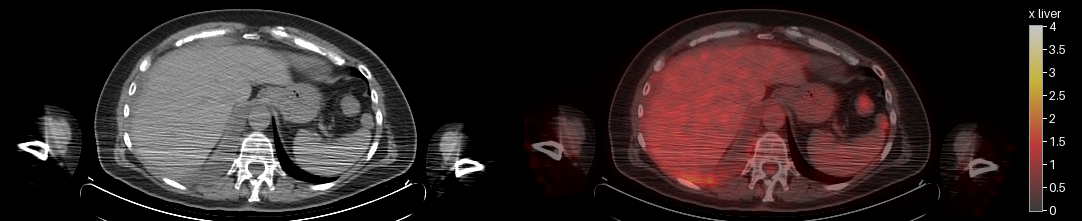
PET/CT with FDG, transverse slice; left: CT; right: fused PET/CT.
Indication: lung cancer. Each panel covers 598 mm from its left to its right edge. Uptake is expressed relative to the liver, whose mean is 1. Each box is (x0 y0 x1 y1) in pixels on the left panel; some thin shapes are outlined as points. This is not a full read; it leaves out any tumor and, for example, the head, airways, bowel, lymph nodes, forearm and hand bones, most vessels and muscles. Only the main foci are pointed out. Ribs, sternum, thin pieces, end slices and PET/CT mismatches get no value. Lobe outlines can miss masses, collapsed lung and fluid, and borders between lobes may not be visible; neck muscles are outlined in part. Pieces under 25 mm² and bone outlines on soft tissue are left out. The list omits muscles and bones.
Level of the lung bases and upper abdomen.
| Structure | Location | Uptake |
|---|---|---|
| liver | (132 46 290 176) | mean uptake on this slice 1.0 times the whole liver's mean |
| left lower lobe | outline 273,122 279,143 288,159 307,173 331,180 311,182 289,175 276,153 and (355 71 363 77) | - |
| spleen | (292 127 370 176) | mean uptake 0.7 times the liver's |
| stomach | (264 85 320 122) | mean uptake 0.7 times the liver's |
| right ventricle | (293 58 311 67) | - |
| aorta | (248 106 270 128) | mean uptake 0.8 times the liver's |
| inferior vena cava | (232 97 237 103) | - |